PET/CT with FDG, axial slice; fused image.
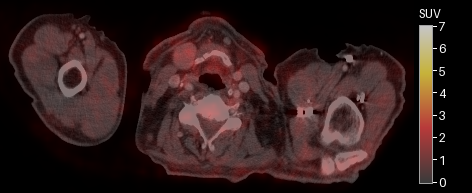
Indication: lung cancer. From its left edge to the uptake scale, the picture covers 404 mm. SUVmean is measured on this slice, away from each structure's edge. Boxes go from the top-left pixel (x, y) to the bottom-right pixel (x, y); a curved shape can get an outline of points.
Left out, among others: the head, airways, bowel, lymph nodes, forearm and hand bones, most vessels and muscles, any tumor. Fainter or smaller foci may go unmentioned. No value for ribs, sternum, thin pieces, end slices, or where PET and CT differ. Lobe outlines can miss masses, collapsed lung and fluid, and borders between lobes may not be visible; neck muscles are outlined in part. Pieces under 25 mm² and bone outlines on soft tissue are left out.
Level of the middle cervical spine.
Left deep back muscles (part): (217, 141) to (230, 153). The left clavicle is at (321, 158) to (334, 173). The left humerus is at (321, 96) to (363, 148), SUVmean about 0.5. The right humerus is at (58, 59) to (86, 97), SUVmean about 0.5. Left scapula, (334, 148) to (366, 169), SUVmean about 1.0. Cervical vertebrae (parts of two levels), outline (210, 94) (218, 96) (228, 107) (236, 104) (238, 107) (233, 110) (230, 107) (225, 118) (195, 113) (198, 126) (208, 139) (215, 136) (226, 121) (235, 124) (238, 117) (241, 122) (236, 129) (223, 129) (213, 138) (210, 142) (213, 149) (207, 144) (202, 147) (205, 141) (199, 128) (185, 123) (179, 116) (185, 104) (196, 107) (197, 101) and (228, 117) to (238, 123), SUVmean about 1.1.